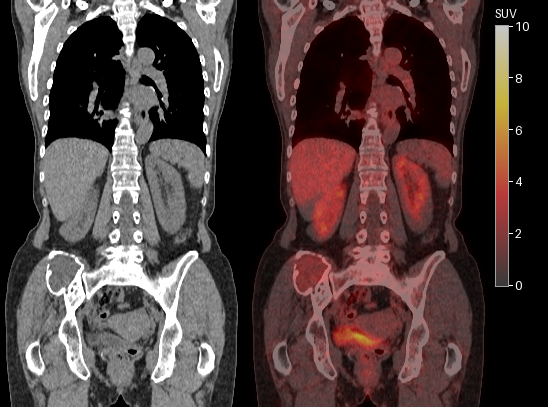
FDG PET/CT, coronal reformat; CT on the left, PET fused with CT on the right.
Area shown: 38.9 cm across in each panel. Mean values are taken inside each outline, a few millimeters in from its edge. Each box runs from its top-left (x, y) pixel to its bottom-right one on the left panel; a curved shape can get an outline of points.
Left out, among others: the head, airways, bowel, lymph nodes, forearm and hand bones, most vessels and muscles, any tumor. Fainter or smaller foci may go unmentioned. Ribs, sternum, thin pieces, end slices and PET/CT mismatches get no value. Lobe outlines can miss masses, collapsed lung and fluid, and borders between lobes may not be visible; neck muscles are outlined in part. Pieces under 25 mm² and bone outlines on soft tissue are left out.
The plane lies in the back part of the trunk.
Outlined structures:
Urinary bladder: (87, 332) to (117, 344); peak SUV 6.6 in this picture
Left kidney: (145, 156) to (185, 233); SUVmean about 2.4
Right kidney: (59, 208) to (92, 241); SUVmean about 2.8
Liver: (43, 139) to (108, 220); SUVmean about 2.7
Left lower lobe: (149, 73) to (205, 151); SUVmean about 0.5
Right lower lobe: (45, 75) to (116, 149) and (101, 66) to (124, 108); SUVmean about 0.6
Left upper lobe: (136, 15) to (200, 78); SUVmean about 0.5
Right upper lobe: (52, 17) to (122, 85); SUVmean about 0.5
Spleen: (149, 139) to (204, 187); SUVmean about 1.7
Left atrium: (134, 96) to (138, 100)
Aorta: (135, 120) to (152, 143) and (137, 49) to (153, 65); SUVmean about 1.6
Pulmonary artery: outline (147, 68) (154, 69) (164, 77) (164, 83) (166, 84) (164, 89) (159, 85) (158, 79) (155, 76) (148, 74) (146, 70); SUVmean about 2.4
Left gluteus maximus: (212, 315) to (221, 342) and (198, 394) to (202, 406)
Right gluteus maximus: (18, 313) to (26, 333)
Left gluteus medius: (184, 261) to (219, 342); SUVmean about 0.8
Right gluteus medius: (20, 257) to (52, 342); SUVmean about 0.7
Left gluteus minimus: (182, 319) to (188, 327)
Left psoas: (140, 178) to (157, 247); SUVmean about 0.9
Left iliacus: (164, 261) to (176, 273)
Right psoas: (93, 180) to (110, 235); SUVmean about 0.9
Left hip bone: outline (188, 251) (197, 251) (197, 258) (189, 264) (178, 289) (175, 318) (180, 324) (181, 338) (174, 347) (169, 376) (165, 376) (158, 382) (153, 382) (151, 373) (158, 363) (159, 341) (165, 323) (165, 311) (158, 301) (160, 281) (163, 278) (169, 278) (174, 273) (177, 264); SUVmean about 1.3
Right hip bone: (46, 249) to (89, 380); SUVmean about 1.5
Sacrum: (82, 263) to (158, 297); SUVmean about 1.8
Left clavicle: (163, 0) to (170, 7)
Right clavicle: (76, 0) to (86, 8)
Left femur: (197, 343) to (213, 376); SUVmean about 0.5
Right femur: (26, 341) to (44, 374); SUVmean about 0.5
Left humerus: (196, 0) to (219, 8); SUVmean about 0.5
Right humerus: (26, 0) to (52, 12); SUVmean about 0.5
Left scapula: (195, 2) to (215, 23) and (214, 49) to (222, 91) and (180, 0) to (185, 1); SUVmean about 1.2
Right scapula: outline (51, 2) (54, 2) (57, 10) (47, 28) (42, 43) (41, 55) (36, 69) (36, 98) (33, 100) (29, 91) (28, 68) (34, 46) (35, 13) (47, 8) and (61, 0) to (69, 8); SUVmean about 1.1
Vertebrae (parts of 13 levels): (117, 0) to (126, 1) and (113, 0) to (135, 16) and (117, 15) to (135, 27) and (121, 26) to (134, 38) and (125, 39) to (133, 52) and (116, 118) to (131, 132) and (112, 133) to (135, 149) and (111, 152) to (139, 168) and (112, 171) to (139, 188) and (113, 191) to (120, 203) and (129, 191) to (136, 202) and (113, 212) to (117, 222) and (133, 212) to (138, 222) and (109, 229) to (119, 241) and (133, 231) to (141, 241) and (127, 244) to (136, 248) and (120, 246) to (124, 247) and (102, 248) to (141, 265); SUVmean about 1.9
Right ribs: (86, 6) to (107, 20) and (112, 15) to (114, 18) and (67, 26) to (75, 33) and (57, 43) to (61, 52) and (51, 62) to (55, 70) and (47, 79) to (51, 89) and (43, 96) to (47, 106) and (45, 111) to (48, 119) and (42, 126) to (46, 136) and (40, 146) to (44, 157) and (40, 173) to (42, 181) and (42, 199) to (45, 205)
Left ribs: (140, 2) to (163, 16) and (178, 23) to (185, 29) and (192, 39) to (197, 48) and (200, 56) to (204, 65) and (202, 73) to (206, 82) and (205, 88) to (208, 97) and (203, 105) to (207, 115) and (202, 124) to (206, 134) and (206, 144) to (209, 155) and (205, 173) to (208, 183) and (201, 197) to (205, 205)
Increased uptake in or close to the urinary bladder lies at (89, 328) to (129, 346); peak SUV 6.6 in this picture. Increased uptake in or close to the left kidney lies at (153, 161) to (156, 164) and (171, 193) to (174, 200); brightest of these: peak SUV 4.5 in this picture. Increased uptake in or close to the right kidney lies at (69, 208) to (74, 218) and (74, 223) to (79, 232); brightest of these: peak SUV 4.5 in this picture.